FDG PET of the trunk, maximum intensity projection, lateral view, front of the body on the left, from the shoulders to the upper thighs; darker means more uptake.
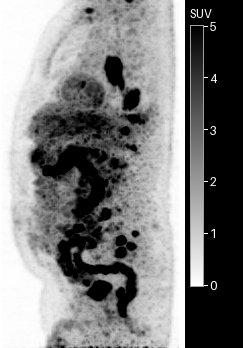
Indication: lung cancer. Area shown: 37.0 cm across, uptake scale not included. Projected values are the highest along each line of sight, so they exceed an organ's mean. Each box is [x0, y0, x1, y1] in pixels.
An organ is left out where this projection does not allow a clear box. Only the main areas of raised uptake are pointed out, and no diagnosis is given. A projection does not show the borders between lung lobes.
Organs that stand out:
- Heart: [53, 64, 119, 117]; peak above the display maximum of SUV 5
- Stomach with its contents: [32, 107, 117, 164]; peak above the display maximum of SUV 5
- Bladder: [73, 272, 115, 306]; peak above the display maximum of SUV 5
- Kidney region: [78, 151, 132, 212]; peak above the display maximum of SUV 5
There is a focus of increased uptake at the level of the chest (peak above the display maximum of SUV 5), at [103, 55, 125, 82]. Increased uptake at the level of the chest covers [117, 74, 140, 111] (peak above the display maximum of SUV 5). There is a focus of increased uptake at the level of the abdomen (peak above the display maximum of SUV 5), at [98, 206, 113, 220]. There is a focus of increased uptake at the level of the abdomen (peak above the display maximum of SUV 5), at [116, 125, 130, 136]. There is a focus of increased uptake at the level of the lower chest or upper abdomen (peak above the display maximum of SUV 5), at [119, 112, 145, 125]. A focus of increased uptake lies at the level of the pelvis, at [131, 230, 139, 237]; peak above the display maximum of SUV 5.
Further increased uptake at [72, 236, 137, 318], [75, 214, 104, 249], [56, 233, 83, 267], [57, 223, 87, 239] and [30, 153, 45, 166] (brightest of these: peak above the display maximum of SUV 5) lies outside the named organs, though on this projection it may overlap them. There is also increased uptake at [41, 148, 105, 214] on this projection (peak above the display maximum of SUV 5).